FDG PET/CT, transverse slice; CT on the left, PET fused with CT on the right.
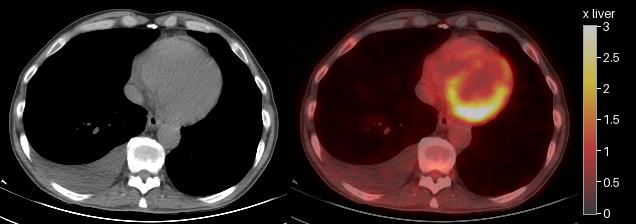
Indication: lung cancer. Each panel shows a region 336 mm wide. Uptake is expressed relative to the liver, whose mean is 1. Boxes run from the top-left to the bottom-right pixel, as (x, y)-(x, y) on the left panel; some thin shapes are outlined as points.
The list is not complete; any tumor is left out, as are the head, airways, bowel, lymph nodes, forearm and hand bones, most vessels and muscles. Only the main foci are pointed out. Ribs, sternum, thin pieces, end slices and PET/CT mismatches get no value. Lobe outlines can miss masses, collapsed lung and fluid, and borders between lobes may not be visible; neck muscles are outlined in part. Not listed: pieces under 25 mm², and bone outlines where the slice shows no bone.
Thoracic level.
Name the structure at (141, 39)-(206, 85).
Right ventricle, mean uptake 1.0 times the liver's.
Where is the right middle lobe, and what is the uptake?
At (43, 29)-(156, 72); mean uptake 0.1 times the liver's.
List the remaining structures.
Right atrium: (128, 60)-(157, 99); mean uptake 1.0 times the liver's
Right deep back muscles: (102, 190)-(138, 205); mean uptake 0.6 times the liver's
Myocardium: outline (207, 55) (215, 59) (223, 69) (224, 86) (221, 96) (215, 107) (202, 119) (194, 122) (178, 121) (169, 115) (159, 99) (159, 85) (181, 65); peak above 3 times the liver's mean, the top of the scale
Vertebrae (parts of two levels): (128, 138)-(164, 172) and (128, 179)-(159, 192) and (140, 199)-(145, 207)
Left deep back muscles: (147, 190)-(186, 207); mean uptake 0.5 times the liver's
Right lower lobe: (24, 63)-(146, 164); mean uptake 0.2 times the liver's
Left upper lobe: outline (191, 31) (214, 34) (222, 38) (245, 64) (257, 89) (241, 90) (220, 101) (225, 86) (224, 68) (210, 45) (191, 34); mean uptake 0.2 times the liver's
Left ventricle: (164, 62)-(218, 114); mean uptake 1.4 times the liver's
Left ribs: (235, 49)-(247, 63) and (255, 77)-(265, 94) and (262, 111)-(269, 128) and (255, 142)-(263, 165) and (199, 187)-(233, 202)
Right ribs: (47, 47)-(54, 55) and (24, 67)-(36, 82) and (17, 102)-(24, 117) and (21, 136)-(29, 158) and (53, 184)-(90, 199)
Aorta: (157, 123)-(181, 149); mean uptake 0.7 times the liver's
Inferior vena cava: (125, 85)-(142, 103)
Left lower lobe: (166, 90)-(261, 194); mean uptake 0.2 times the liver's